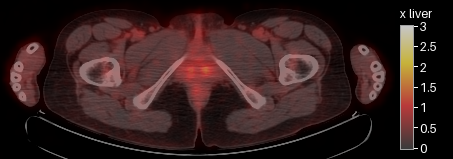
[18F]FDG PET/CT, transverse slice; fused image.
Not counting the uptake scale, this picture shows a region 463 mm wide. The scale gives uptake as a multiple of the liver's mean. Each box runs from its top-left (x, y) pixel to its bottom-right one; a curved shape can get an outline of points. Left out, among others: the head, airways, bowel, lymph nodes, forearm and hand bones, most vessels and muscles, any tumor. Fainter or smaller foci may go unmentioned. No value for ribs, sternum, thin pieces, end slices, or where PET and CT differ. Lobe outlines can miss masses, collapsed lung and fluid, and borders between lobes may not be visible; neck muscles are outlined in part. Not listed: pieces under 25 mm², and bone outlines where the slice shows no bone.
The slice passes through the pelvis.
| Structure | Location | Uptake |
|---|---|---|
| left gluteus maximus | (228, 87) to (318, 131) | mean uptake 0.2 times the liver's |
| right gluteus maximus | (79, 91) to (170, 130) | mean uptake 0.2 times the liver's |
| left iliopsoas | (272, 40) to (283, 55) | - |
| right iliopsoas | (113, 43) to (123, 58) | - |
| left inferior pubic (ischiopubic) ramus and ischium | outline (210, 55) (226, 65) (245, 86) (262, 96) (264, 103) (259, 108) (253, 107) | mean uptake 0.3 times the liver's |
| right inferior pubic (ischiopubic) ramus and ischium | outline (183, 56) (183, 60) (164, 80) (148, 105) (143, 109) (137, 108) (133, 103) (134, 97) (154, 85) (168, 68) | mean uptake 0.4 times the liver's |
| left femur | (279, 54) to (319, 84) | mean uptake 0.3 times the liver's |
| right femur | (78, 57) to (120, 86) | mean uptake 0.3 times the liver's |